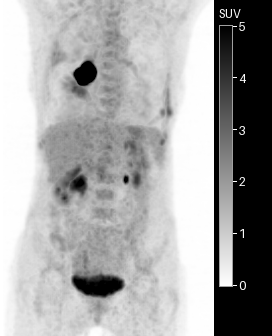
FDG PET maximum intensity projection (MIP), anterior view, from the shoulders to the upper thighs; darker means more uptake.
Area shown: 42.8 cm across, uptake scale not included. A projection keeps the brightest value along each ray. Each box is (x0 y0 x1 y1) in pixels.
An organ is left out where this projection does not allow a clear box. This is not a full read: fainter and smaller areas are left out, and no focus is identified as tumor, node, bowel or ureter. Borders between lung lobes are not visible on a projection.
From top to bottom:
Liver: (42 114 147 188); around SUV 2.0 as projected
Spleen: (124 125 165 164); around SUV 1.8 as projected
Left kidney: (118 134 153 192); peak above the display maximum of SUV 5
Right kidney: (49 163 83 209); peak above the display maximum of SUV 5
Bladder: (70 271 125 299); peak above the display maximum of SUV 5
Focal uptake in the right lung field, in or next to the upper lobe of the right lung, at (72 59 97 86): peak above the display maximum of SUV 5. There is a focus of increased uptake in the chest, right of the midline (SUV up to 3.6 here), at (70 81 87 98).